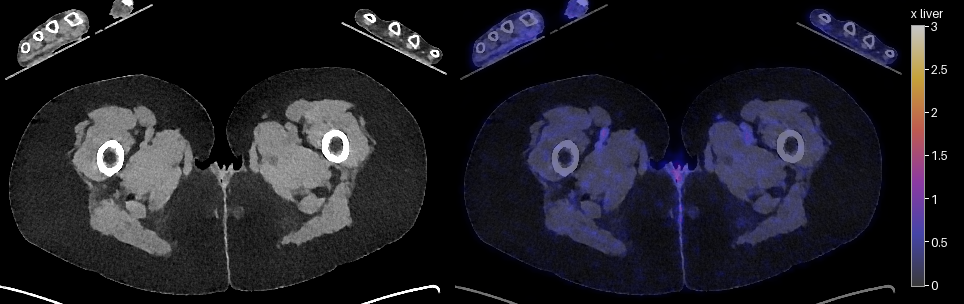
FDG PET/CT, axial slice; CT on the left, PET fused with CT on the right.
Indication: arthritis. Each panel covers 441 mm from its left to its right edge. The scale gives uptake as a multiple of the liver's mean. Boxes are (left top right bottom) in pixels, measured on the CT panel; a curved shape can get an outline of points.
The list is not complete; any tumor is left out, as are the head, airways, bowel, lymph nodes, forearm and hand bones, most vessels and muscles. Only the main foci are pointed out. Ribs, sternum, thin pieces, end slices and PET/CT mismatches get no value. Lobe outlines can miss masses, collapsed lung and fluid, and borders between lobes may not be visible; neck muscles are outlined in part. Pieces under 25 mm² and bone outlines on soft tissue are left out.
Upper thighs.
Outlined structures:
Left gluteus maximus: (302 184 349 237); about 0.2 x liver
Right gluteus maximus: (91 196 163 250); about 0.2 x liver
Left femur: (321 127 349 162); about 0.2 x liver
Right femur: (97 138 124 175); about 0.2 x liver